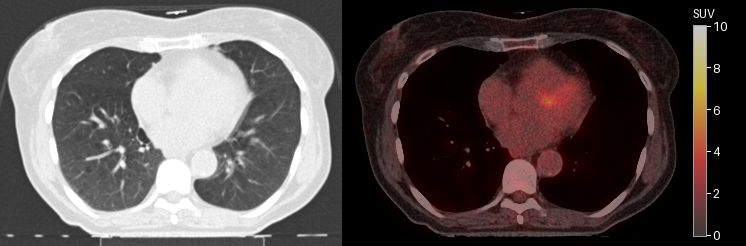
PET/CT with FDG, axial slice (lung window); CT on the left, PET fused with CT on the right.
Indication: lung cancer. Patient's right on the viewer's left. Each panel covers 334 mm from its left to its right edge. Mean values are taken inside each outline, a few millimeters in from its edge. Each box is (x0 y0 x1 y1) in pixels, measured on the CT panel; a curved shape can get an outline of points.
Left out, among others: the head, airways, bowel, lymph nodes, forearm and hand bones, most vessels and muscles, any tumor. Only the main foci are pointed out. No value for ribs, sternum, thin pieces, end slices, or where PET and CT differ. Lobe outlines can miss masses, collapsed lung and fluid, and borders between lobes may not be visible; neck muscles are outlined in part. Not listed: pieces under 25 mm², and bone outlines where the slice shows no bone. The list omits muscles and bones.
Chest.
Left lower lobe (194 83 301 210): SUVmean 0.4. The right lower lobe is at (53 83 164 211), SUVmean 0.4. Right middle lobe, (57 48 161 97), SUVmean 0.2. The left upper lobe is at (217 40 295 99), SUVmean 0.2. The myocardium is at (194 74 245 128), SUVmean 2.2. Left atrium (151 111 212 150): SUVmean 1.7. Right atrium (130 72 165 122): SUVmean 1.6. Left ventricle, (183 92 216 122), SUVmean 3.1. The right ventricle is at (173 57 221 87), SUVmean 1.6. Aorta, (191 149 216 176) and (168 92 179 108), SUVmean 1.7.